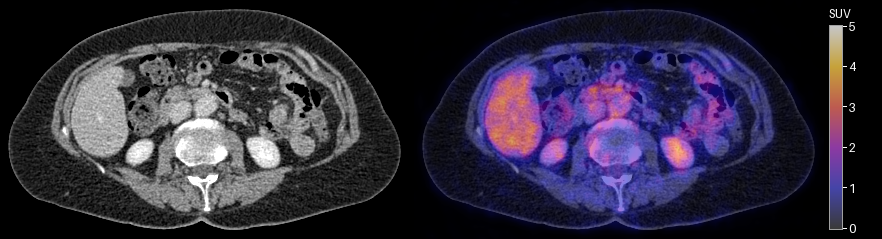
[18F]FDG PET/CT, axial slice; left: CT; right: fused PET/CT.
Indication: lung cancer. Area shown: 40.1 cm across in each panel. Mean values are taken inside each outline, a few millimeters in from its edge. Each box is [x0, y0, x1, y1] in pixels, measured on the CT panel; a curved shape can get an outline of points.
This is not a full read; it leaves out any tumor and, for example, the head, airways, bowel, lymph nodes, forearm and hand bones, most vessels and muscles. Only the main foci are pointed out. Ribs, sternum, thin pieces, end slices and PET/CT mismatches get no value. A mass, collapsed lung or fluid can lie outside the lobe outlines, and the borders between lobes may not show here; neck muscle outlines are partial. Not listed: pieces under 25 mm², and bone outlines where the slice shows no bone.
Abdominal level.
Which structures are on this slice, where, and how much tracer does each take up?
Outlined structures:
- Gallbladder: [122, 70, 133, 85]
- Left kidney: [247, 136, 280, 166]; SUVmean 2.7
- Right kidney: [127, 139, 152, 165]
- Liver: [71, 66, 127, 155]; SUVmean 2.7
- Aorta: [194, 98, 217, 115]; SUVmean 2.0
- Inferior vena cava: [170, 101, 190, 123]; SUVmean 1.9
- Left deep back muscles: [211, 180, 266, 206]; SUVmean 0.7
- Right deep back muscles: [142, 184, 201, 209]; SUVmean 0.9
- Left psoas: [228, 132, 243, 168]; SUVmean 0.6
- Right psoas: [158, 139, 172, 172]; SUVmean 0.9
- Vertebrae (parts of two levels): [186, 119, 217, 128] and [176, 143, 226, 165] and outline 210,175 217,176 217,179 207,186 207,205 209,209 204,209 205,200 201,187 191,183 188,178 192,176 193,178 204,180